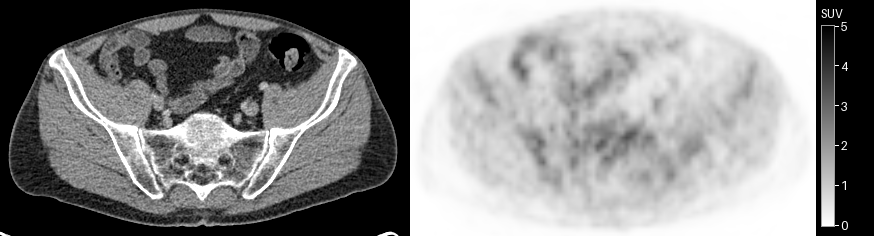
PET/CT with FDG, axial view; left: CT; right: PET, darker meaning more uptake.
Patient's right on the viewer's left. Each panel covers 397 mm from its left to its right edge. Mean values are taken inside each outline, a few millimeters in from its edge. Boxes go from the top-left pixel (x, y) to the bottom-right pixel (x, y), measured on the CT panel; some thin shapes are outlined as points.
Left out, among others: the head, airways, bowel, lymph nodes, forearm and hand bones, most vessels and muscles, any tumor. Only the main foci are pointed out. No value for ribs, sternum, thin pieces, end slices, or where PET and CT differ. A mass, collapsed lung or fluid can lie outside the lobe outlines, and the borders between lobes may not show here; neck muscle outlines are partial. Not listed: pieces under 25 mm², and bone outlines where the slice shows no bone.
Pelvis.
| Structure | Location | Uptake |
|---|---|---|
| left iliac artery | (260, 81) to (267, 89) | - |
| right iliac artery | (151, 92) to (157, 99) | - |
| left iliac vein | (244, 101) to (259, 116) | - |
| right iliac vein | (152, 97) to (163, 109) | - |
| left paraspinal muscles | (209, 189) to (237, 208) | mean SUV 1.0 |
| right paraspinal muscles | (166, 186) to (196, 208) | mean SUV 1.0 |
| left gluteus maximus | outline (346, 153) (354, 153) (357, 162) (342, 176) (298, 191) (271, 205) (258, 205) (257, 201) (286, 175) (327, 163) | mean SUV 0.8 |
| right gluteus maximus | outline (51, 150) (113, 172) (140, 192) (150, 206) (140, 208) (67, 180) (52, 166) (49, 160) | mean SUV 0.8 |
| left gluteus medius | outline (357, 83) (365, 87) (368, 98) (367, 128) (362, 139) (286, 169) (292, 153) (311, 133) (333, 123) (346, 111) | mean SUV 0.9 |
| right gluteus medius | (38, 86) to (119, 166) | mean SUV 0.9 |
| left gluteus minimus | outline (349, 75) (353, 77) (353, 83) (347, 105) (327, 125) (308, 134) (311, 127) (324, 120) (335, 108) (341, 86) | - |
| right gluteus minimus | outline (54, 73) (59, 75) (71, 100) (102, 130) (102, 134) (72, 116) (61, 105) (52, 80) | mean SUV 1.0 |
| left iliopsoas muscle | (261, 57) to (336, 125) | mean SUV 1.0 |
| right iliopsoas muscle | (77, 63) to (150, 123) | mean SUV 1.1 |
| left iliac bone | outline (341, 49) (347, 50) (356, 63) (340, 84) (336, 105) (324, 119) (300, 133) (273, 180) (256, 196) (244, 197) (268, 151) (269, 132) (274, 127) (293, 127) (318, 108) (337, 69) (338, 50) | mean SUV 1.7 |
| right iliac bone | outline (61, 49) (88, 99) (118, 123) (130, 124) (139, 130) (140, 149) (153, 174) (159, 197) (144, 193) (132, 180) (109, 132) (72, 100) (60, 70) (49, 63) (52, 55) | mean SUV 1.8 |
| sacrum | (138, 113) to (267, 200) | mean SUV 1.9 |